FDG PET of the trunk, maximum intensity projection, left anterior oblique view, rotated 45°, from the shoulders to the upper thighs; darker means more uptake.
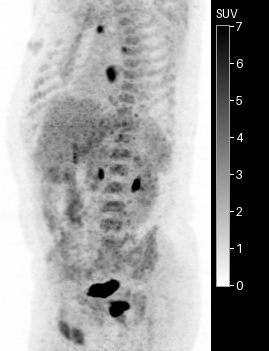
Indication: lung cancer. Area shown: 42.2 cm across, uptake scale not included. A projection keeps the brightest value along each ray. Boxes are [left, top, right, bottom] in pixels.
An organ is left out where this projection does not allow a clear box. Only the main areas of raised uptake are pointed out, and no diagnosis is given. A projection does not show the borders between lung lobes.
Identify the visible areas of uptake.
From top to bottom:
Liver: [30, 96, 116, 180]; projected value about SUV 3.0
Spleen: [123, 110, 172, 176]; projected value about SUV 2.5
Right kidney: [82, 142, 115, 197]; peak over SUV 7, where the scale ends
Left kidney: [126, 152, 160, 216]; peak over SUV 7, where the scale ends
Urinary bladder: [79, 277, 121, 303]; peak over SUV 7, where the scale ends
Focal uptake in the chest, right of the midline, at [104, 64, 124, 83]: peak over SUV 7, where the scale ends. Focal uptake in the chest, right of the midline, at [95, 23, 105, 34]: peak over SUV 7, where the scale ends. A focus of increased uptake lies in the chest, near the midline, at [120, 46, 127, 54]; peak SUV 6.0 in this picture. Focal uptake in the region below the hip bones, right of the midline, at [59, 322, 71, 339]: peak SUV 5.4 in this picture. A focus of increased uptake lies in the region below the hip bones, near the midline, at [71, 328, 83, 344]; peak SUV 5.4 in this picture. Focal uptake over the right lower lobe, at [109, 96, 112, 101]: peak SUV 3.6 in this picture.
Further increased uptake at [107, 299, 131, 323] and [65, 199, 81, 224] (brightest of these: peak over SUV 7, where the scale ends) lies outside the named organs, though on this projection it may overlap them. There is also increased uptake at [62, 172, 72, 180] on this projection (peak SUV 5.1 in this picture).